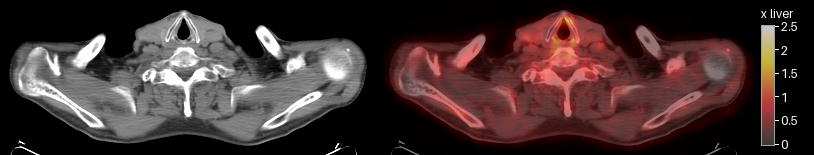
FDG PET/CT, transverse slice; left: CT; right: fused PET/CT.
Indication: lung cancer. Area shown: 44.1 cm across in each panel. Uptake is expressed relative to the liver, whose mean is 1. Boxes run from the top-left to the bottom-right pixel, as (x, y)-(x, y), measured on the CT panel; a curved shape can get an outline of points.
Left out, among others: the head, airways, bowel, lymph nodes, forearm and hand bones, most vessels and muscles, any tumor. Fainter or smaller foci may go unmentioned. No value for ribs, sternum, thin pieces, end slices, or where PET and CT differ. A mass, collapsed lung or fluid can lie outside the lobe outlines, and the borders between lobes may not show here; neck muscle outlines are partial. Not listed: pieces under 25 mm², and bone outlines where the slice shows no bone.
The slice passes through the thoracic inlet.
Right thyroid lobe: (161, 32)-(164, 38). Left deep back muscles (193, 84)-(213, 112): mean uptake 0.4 times the liver's. Right deep back muscles, (155, 86)-(178, 110), mean uptake 0.4 times the liver's. The left clavicle is at (258, 28)-(279, 56). Right clavicle at (67, 38)-(102, 68) and (52, 56)-(60, 74). Left humerus (322, 51)-(346, 79): mean uptake 0.1 times the liver's. The left scapula is at outline (315, 91) (319, 91) (321, 95) (296, 108) (281, 123) (270, 127) (264, 125) (296, 101) and (286, 57)-(314, 74). The right scapula is at outline (36, 49) (42, 54) (32, 60) (33, 76) (51, 84) (94, 116) (101, 125) (90, 125) (64, 103) (32, 93) (20, 85) (20, 80) (23, 81) (25, 75) (23, 68) and (44, 54)-(52, 70), mean uptake 0.5 times the liver's. Vertebrae (parts of two levels) (152, 51)-(210, 66) and (191, 68)-(217, 81) and outline (164, 70) (172, 71) (184, 82) (189, 81) (188, 116) (185, 114) (186, 94) (181, 85) (151, 81) (154, 72): mean uptake 1.0 times the liver's. Right rib at (142, 69)-(155, 80). Left rib: (212, 64)-(234, 76).